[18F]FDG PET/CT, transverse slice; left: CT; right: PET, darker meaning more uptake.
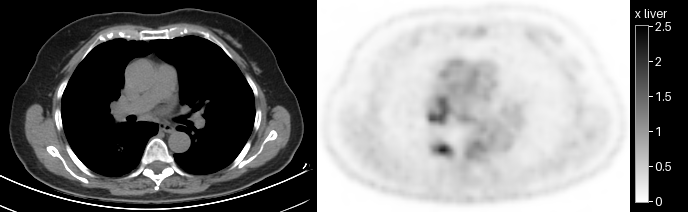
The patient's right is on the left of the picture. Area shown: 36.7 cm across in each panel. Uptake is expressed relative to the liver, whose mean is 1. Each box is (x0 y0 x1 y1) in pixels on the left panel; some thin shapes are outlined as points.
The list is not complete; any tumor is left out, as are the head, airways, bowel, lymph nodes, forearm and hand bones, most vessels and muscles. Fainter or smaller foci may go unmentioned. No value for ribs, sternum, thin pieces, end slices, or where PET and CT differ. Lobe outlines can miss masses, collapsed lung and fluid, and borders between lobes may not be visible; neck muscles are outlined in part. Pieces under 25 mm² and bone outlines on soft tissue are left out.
Chest.
Structures:
- Left lower lobe: (175 120 252 174); mean uptake 0.2 times the liver's
- Right lower lobe: (80 121 157 175); mean uptake 0.3 times the liver's
- Left upper lobe: (150 36 254 125); mean uptake 0.2 times the liver's
- Right upper lobe: (62 39 151 158); mean uptake 0.2 times the liver's
- Aorta: (125 59 155 90) and (168 131 190 153); mean uptake 0.8 times the liver's
- Pulmonary artery: (119 65 175 114) and (195 117 204 127); mean uptake 0.8 times the liver's
- Left deep back muscles: (162 176 189 189); mean uptake 0.4 times the liver's
- Right deep back muscles: (128 177 152 189); mean uptake 0.5 times the liver's
- Left scapula: (239 131 276 167)
- Right scapula: (47 146 87 182)
- Sternum: (140 29 170 39)
- Vertebrae (parts of two levels): (143 139 169 163) and (163 168 170 173) and (145 169 151 172) and (143 170 173 184); mean uptake 1.0 times the liver's
- Right ribs: (83 37 103 57) and (58 81 66 97) and (56 111 61 129) and (67 147 91 175) and (133 164 143 175)
- Left ribs: (205 34 230 56) and (247 77 257 95) and (254 111 260 129) and (233 143 249 167) and (170 162 182 173)
A focus of increased uptake lies in the right lung field, in or next to the right lower lobe, at (119 145 133 153); peak uptake 2.2 times the liver's mean. A focus of increased uptake lies in the chest, right of the midline, next to the right upper lobe and the right lower lobe, at (112 114 127 121); peak uptake 1.7 times the liver's mean.